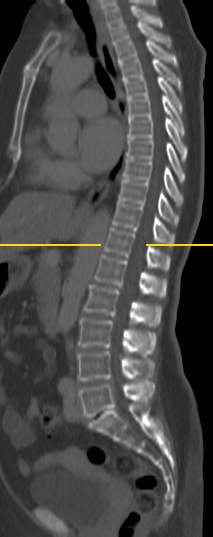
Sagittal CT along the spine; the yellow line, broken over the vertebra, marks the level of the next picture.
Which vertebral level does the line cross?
Level: T12.
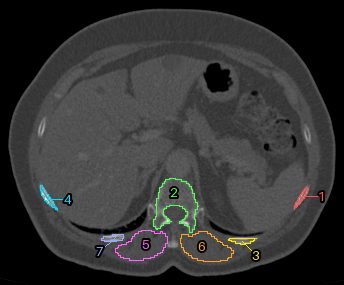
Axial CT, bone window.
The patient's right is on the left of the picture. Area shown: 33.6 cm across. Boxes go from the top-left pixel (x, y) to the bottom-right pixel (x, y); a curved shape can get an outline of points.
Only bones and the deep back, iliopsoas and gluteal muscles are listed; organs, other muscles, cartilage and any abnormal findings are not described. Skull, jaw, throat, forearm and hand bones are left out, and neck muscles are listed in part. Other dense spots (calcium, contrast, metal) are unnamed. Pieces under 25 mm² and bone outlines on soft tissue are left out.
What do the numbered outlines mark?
1: left 10th rib
2: T12 vertebra
3: left 11th rib
4: right 10th rib
5: right deep back muscles
6: left deep back muscles
7: right 11th rib
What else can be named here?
Part of T11: (167, 241) to (177, 248)
Left 9th rib: (305, 127) to (310, 143)
Left 12th rib: (198, 208) to (203, 217)
Right 9th rib: (38, 117) to (45, 136)
Right 12th rib: (148, 204) to (155, 218)